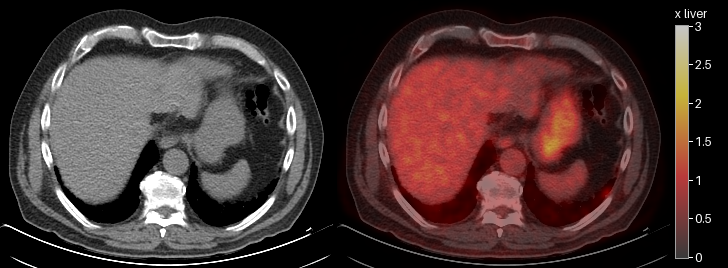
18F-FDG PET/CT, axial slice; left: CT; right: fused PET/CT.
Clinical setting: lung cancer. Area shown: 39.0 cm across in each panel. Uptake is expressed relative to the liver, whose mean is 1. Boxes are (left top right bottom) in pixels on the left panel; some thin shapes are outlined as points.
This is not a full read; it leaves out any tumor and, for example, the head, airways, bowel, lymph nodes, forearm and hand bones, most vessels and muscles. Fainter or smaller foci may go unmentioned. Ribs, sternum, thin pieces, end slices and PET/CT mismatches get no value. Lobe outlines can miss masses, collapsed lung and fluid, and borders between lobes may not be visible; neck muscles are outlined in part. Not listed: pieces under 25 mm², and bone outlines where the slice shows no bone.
Lower chest and upper abdomen.
[{"structure": "liver", "location": "(50 58 199 201)", "uptake": "mean uptake on this slice 1.0 times the whole liver's mean"}, {"structure": "left lower lobe", "location": "outline 192,164 200,189 220,204 248,201 258,196 274,179 276,184 273,189 267,189 263,193 267,196 253,212 235,222 211,225 196,213 187,198", "uptake": "mean uptake 0.4 times the liver's"}, {"structure": "right lower lobe", "location": "outline 151,141 157,149 158,158 140,179 137,195 139,201 126,218 116,222 94,221 85,216 65,195 63,188 88,205 105,205 117,201 126,191 138,160 and (55 168 59 180)", "uptake": "mean uptake 0.5 times the liver's"}, {"structure": "spleen", "location": "(201 159 249 198)", "uptake": "mean uptake 0.7 times the liver's"}, {"structure": "stomach", "location": "(193 96 244 163)", "uptake": "mean uptake 1.3 times the liver's"}, {"structure": "right ventricle", "location": "(184 58 229 83)"}, {"structure": "aorta", "location": "(163 149 189 175)", "uptake": "mean uptake 0.7 times the liver's"}, {"structure": "inferior vena cava", "location": "(149 126 153 131)"}, {"structure": "left deep back muscles", "location": "(167 227 209 245)", "uptake": "mean uptake 0.3 times the liver's"}, {"structure": "right deep back muscles", "location": "(118 226 158 245)", "uptake": "mean uptake 0.3 times the liver's"}, {"structure": "sternum", "location": "(148 31 193 47)"}, {"structure": "vertebrae (parts of three levels)", "location": "(143 172 181 189) and (148 194 181 208) and (144 214 187 226) and (160 228 165 236)"}, {"structure": "right ribs", "location": "(74 43 88 57) and (52 68 64 88) and (41 106 49 128) and (42 144 51 166) and outline 57,191 89,223 98,227 89,227 80,222 63,204 and (143 202 147 215)"}, {"structure": "left ribs", "location": "(275 73 288 90) and (286 107 295 132) and (283 150 292 170) and outline 272,197 272,203 254,221 242,229 227,230 241,223"}]